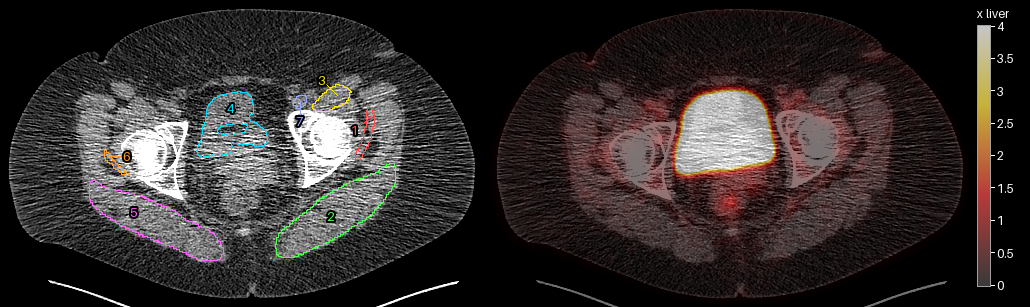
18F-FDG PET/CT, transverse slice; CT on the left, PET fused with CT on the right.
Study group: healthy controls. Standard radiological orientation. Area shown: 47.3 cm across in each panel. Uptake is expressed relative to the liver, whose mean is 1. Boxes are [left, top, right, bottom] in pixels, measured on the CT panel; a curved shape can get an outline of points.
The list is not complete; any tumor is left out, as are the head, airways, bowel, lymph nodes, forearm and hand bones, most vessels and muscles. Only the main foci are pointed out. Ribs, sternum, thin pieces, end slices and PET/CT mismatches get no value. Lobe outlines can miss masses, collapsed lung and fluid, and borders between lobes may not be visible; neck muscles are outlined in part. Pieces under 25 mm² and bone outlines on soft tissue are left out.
Pelvis.
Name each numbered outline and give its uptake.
1: left gluteus minimus
2: left gluteus maximus, mean uptake 0.2 times the liver's
3: left iliopsoas, mean uptake 0.2 times the liver's
4: urinary bladder, peak over 4 x liver, where the scale ends
5: right gluteus maximus, mean uptake 0.2 times the liver's
6: right gluteus minimus
7: left external iliac or femoral vein
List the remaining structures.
Left external iliac or femoral artery: [306, 89, 315, 99]
Right femoral artery: [156, 98, 166, 108]
Right external iliac or femoral vein: [165, 103, 180, 115]
Left gluteus medius: [364, 112, 397, 169]; mean uptake 0.3 times the liver's
Right gluteus medius: [78, 124, 114, 182]; mean uptake 0.3 times the liver's
Right iliopsoas: [129, 98, 160, 122]; mean uptake 0.3 times the liver's
Left hip bone around the acetabulum: [286, 110, 349, 187]; mean uptake 0.4 times the liver's
Right hip bone around the acetabulum: [137, 121, 188, 200]; mean uptake 0.4 times the liver's
Left femur: [309, 115, 351, 157]; mean uptake 0.2 times the liver's
Right femur: [120, 130, 166, 177]; mean uptake 0.2 times the liver's
On PET there is increased uptake at [186, 89, 287, 175], in or next to the urinary bladder (peak over 4 x liver, where the scale ends). The bladder's area of uptake on PET is larger than its outline on the CT.